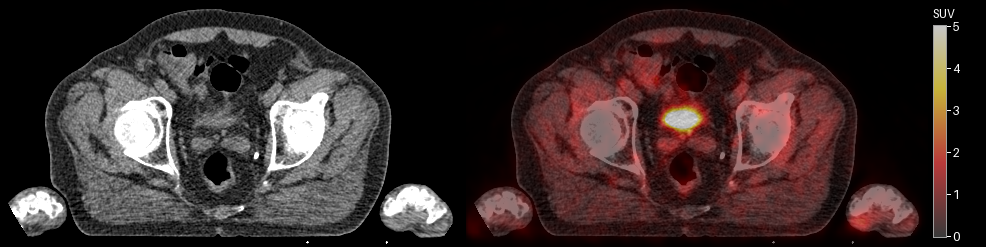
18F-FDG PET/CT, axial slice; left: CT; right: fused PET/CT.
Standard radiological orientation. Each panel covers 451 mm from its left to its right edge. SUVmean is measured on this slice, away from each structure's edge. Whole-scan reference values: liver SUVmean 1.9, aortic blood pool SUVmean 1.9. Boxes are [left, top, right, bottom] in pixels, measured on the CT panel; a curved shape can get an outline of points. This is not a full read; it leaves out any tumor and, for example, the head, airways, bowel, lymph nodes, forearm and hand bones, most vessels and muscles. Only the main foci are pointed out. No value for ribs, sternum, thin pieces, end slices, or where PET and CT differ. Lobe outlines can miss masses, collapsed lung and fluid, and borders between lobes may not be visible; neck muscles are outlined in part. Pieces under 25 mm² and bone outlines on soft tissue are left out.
Pelvic level.
Urinary bladder [196, 110, 238, 126]: peak above SUV 5, the top of the scale. The left external iliac or femoral artery is at [272, 83, 282, 94]. Right external iliac or femoral artery: [154, 78, 167, 91]. Left external iliac or femoral vein at [263, 87, 276, 105]. The right external iliac or femoral vein is at [161, 86, 176, 100]. The left gluteus maximus is at [252, 163, 362, 222], SUVmean 0.6. Right gluteus maximus [80, 164, 191, 220]: SUVmean 0.6. Left gluteus medius outline 357,98 370,104 373,117 362,135 356,159 344,171 325,177 321,169 351,129 351,104: SUVmean 1.0. The right gluteus medius is at [61, 104, 108, 168], SUVmean 0.8. Left gluteus minimus, outline 340,93 348,95 344,129 324,159 316,165 309,165 334,119 335,100, SUVmean 0.9. Right gluteus minimus at outline 95,103 99,109 97,122 100,128 126,160 115,159 91,131 91,112. Left iliopsoas, [284, 70, 334, 100], SUVmean 0.9. Right iliopsoas, [106, 72, 153, 99], SUVmean 0.9. Left ilium and acetabulum, [268, 92, 328, 171], SUVmean 0.7. Right ilium and acetabulum, [121, 96, 177, 174], SUVmean 0.6. Left femur at [300, 125, 309, 135]. The right femur is at [112, 109, 155, 149], SUVmean 0.3.